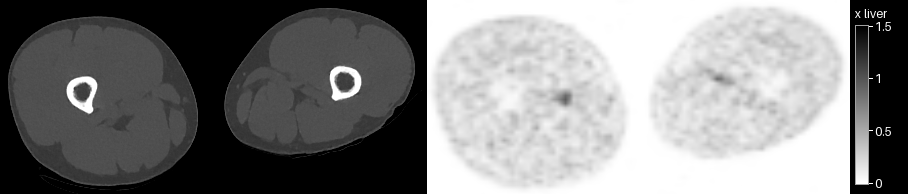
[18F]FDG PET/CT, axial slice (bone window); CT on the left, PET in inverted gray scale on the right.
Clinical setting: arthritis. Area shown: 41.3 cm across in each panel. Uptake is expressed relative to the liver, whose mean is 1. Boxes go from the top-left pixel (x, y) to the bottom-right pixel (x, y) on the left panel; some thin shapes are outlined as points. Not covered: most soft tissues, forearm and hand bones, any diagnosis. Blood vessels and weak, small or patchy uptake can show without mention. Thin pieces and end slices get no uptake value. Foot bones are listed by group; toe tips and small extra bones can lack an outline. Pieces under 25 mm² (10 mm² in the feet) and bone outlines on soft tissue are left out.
Thigh level.
Left femur, (329, 64) to (362, 100), mean uptake 0.1 times the liver's. Right femur, (66, 74) to (97, 113), mean uptake 0.1 times the liver's.